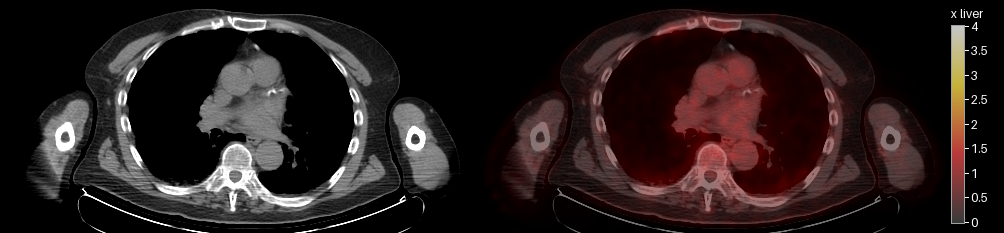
[18F]FDG PET/CT, axial view; CT on the left, PET fused with CT on the right.
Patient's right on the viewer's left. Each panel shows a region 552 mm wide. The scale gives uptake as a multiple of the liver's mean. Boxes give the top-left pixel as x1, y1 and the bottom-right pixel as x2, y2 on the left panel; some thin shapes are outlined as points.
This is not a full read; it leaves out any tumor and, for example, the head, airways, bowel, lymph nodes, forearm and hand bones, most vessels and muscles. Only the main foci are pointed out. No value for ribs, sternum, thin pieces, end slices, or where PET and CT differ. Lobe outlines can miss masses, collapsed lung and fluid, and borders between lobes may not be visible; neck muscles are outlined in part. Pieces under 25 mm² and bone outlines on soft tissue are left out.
Thoracic level.
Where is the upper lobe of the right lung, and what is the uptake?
At x1=128 y1=29 x2=245 y2=149; about 0.2 x liver.
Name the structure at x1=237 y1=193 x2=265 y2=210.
Left paraspinal muscles, about 0.4 x liver.
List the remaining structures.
Pulmonary trunk: x1=252 y1=58 x2=277 y2=86; about 0.8 x liver
Lower lobe of the left lung: x1=259 y1=135 x2=337 y2=192; about 0.5 x liver
Left atrium: x1=239 y1=104 x2=272 y2=130; about 0.8 x liver
Lower lobe of the right lung: x1=137 y1=129 x2=229 y2=181 and x1=175 y1=177 x2=181 y2=180; about 0.3 x liver
Right humerus: x1=56 y1=122 x2=74 y2=150; about 0.2 x liver
Right paraspinal muscles: x1=197 y1=190 x2=228 y2=206; about 0.4 x liver
Left humerus: x1=406 y1=126 x2=425 y2=149; about 0.2 x liver
Aorta: x1=221 y1=63 x2=252 y2=94 and x1=255 y1=141 x2=284 y2=170; about 0.8 x liver
Vertebrae (parts of two levels): x1=209 y1=144 x2=257 y2=197 and x1=230 y1=191 x2=235 y2=210; about 0.8 x liver
Middle lobe of the right lung: x1=191 y1=109 x2=198 y2=125
Upper lobe of the left lung: x1=250 y1=31 x2=353 y2=165; about 0.3 x liver
Sternum: x1=232 y1=18 x2=266 y2=31
Left ribs: x1=332 y1=57 x2=346 y2=75 and x1=350 y1=89 x2=358 y2=102 and x1=354 y1=111 x2=362 y2=125 and x1=348 y1=138 x2=357 y2=154 and x1=328 y1=167 x2=344 y2=188 and outline 253,171 257,180 273,196 311,200 296,206 264,200 250,181 249,177
Pulmonary artery: x1=203 y1=111 x2=227 y2=129
Right ribs: x1=143 y1=45 x2=157 y2=60 and x1=126 y1=69 x2=135 y2=82 and x1=118 y1=91 x2=125 y2=105 and x1=121 y1=117 x2=130 y2=131 and x1=131 y1=147 x2=141 y2=167 and x1=200 y1=167 x2=221 y2=189 and x1=158 y1=186 x2=190 y2=194